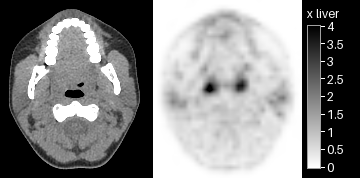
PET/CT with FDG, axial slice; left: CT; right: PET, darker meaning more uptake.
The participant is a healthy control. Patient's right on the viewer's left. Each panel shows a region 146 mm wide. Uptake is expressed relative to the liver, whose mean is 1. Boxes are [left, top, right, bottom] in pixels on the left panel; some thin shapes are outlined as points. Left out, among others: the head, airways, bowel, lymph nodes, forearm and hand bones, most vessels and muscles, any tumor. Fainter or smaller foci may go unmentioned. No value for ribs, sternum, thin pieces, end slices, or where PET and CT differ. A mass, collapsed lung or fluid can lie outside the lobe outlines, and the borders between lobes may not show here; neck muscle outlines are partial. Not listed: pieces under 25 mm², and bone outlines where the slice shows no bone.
Level of the upper cervical spine.
Cervical vertebra, [53, 101, 97, 121], mean uptake 0.8 times the liver's.
Focal uptake at the level of the upper neck, near the midline, in front of the spine, at [49, 64, 95, 95]: peak above 4 times the liver's mean, the top of the scale. There is a focus of increased uptake at the level of the upper neck, far left of the midline (peak uptake 2.0 times the liver's mean), at [116, 92, 133, 105]. Focal uptake at the level of the upper neck, far right of the midline, at [16, 93, 33, 107]: peak uptake 1.9 times the liver's mean. A focus of increased uptake lies at the level of the upper neck, over 4 cm in front of the spine, at [52, 18, 63, 24]; peak uptake 1.7 times the liver's mean. Focal uptake at the level of the upper neck, over 4 cm in front of the spine, near the midline, at [66, 31, 75, 38]: peak uptake 1.7 times the liver's mean. A focus of increased uptake lies at the level of the upper neck, over 4 cm in front of the spine, near the midline, at [67, 14, 85, 21]; peak uptake 1.6 times the liver's mean.